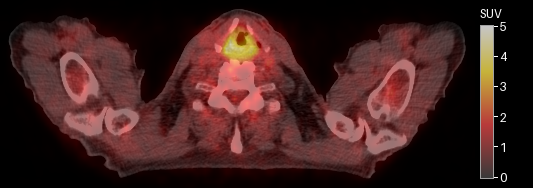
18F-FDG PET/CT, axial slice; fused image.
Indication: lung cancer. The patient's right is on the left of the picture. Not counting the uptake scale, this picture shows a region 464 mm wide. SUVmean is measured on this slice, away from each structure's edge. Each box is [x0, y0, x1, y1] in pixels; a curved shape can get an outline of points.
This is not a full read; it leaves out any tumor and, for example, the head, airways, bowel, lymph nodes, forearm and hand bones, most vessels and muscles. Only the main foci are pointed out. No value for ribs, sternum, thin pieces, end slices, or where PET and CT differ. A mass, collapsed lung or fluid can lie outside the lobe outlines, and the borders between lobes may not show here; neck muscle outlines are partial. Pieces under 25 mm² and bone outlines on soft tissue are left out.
Level of the lower cervical spine.
The left deep back muscles (part) are at [244, 112, 274, 146], SUVmean about 1.0. Right deep back muscles (part) [198, 111, 227, 143]: SUVmean about 1.1. The left clavicle is at [325, 110, 363, 140], SUVmean about 0.9. Right clavicle [105, 108, 138, 134]: SUVmean about 0.9. Left humerus, [367, 59, 414, 125], SUVmean about 1.2. The right humerus is at [60, 52, 101, 108], SUVmean about 1.1. Left scapula, [362, 119, 405, 154], SUVmean about 0.7. Right scapula, [65, 107, 106, 136], SUVmean about 0.9. Vertebrae (parts of three levels) [221, 60, 254, 76] and [196, 74, 274, 113] and [193, 100, 203, 110] and [267, 100, 278, 111] and [231, 128, 241, 151]: SUVmean about 1.5.
There is a focus of increased uptake in the lower neck, near the midline, next to the spine (peak SUV 4.6 in this picture), at [222, 29, 258, 60].